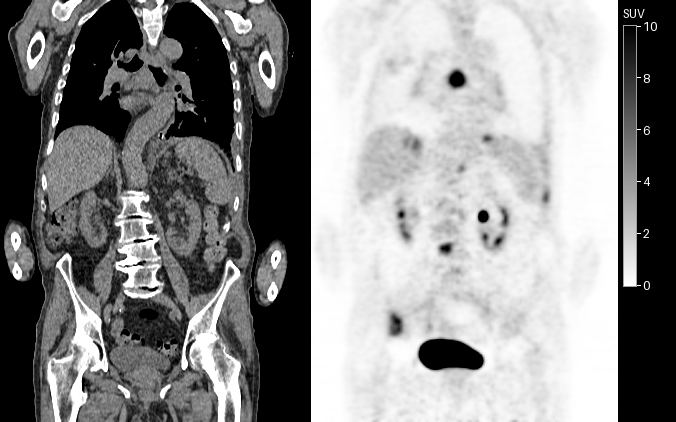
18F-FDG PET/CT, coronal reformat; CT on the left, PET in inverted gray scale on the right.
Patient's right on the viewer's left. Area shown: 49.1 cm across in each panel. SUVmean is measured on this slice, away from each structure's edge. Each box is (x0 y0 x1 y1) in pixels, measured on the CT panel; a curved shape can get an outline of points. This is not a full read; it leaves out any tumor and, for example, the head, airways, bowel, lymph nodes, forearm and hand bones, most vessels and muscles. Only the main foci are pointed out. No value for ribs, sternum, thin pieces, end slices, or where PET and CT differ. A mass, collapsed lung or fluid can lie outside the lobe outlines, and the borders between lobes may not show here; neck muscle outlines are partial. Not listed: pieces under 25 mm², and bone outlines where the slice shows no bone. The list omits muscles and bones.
The plane lies in the middle of the trunk.
Left adrenal at (167 167 180 181). The right adrenal is at (105 163 113 177). Left kidney (166 191 201 254): mean SUV 4.2. The right kidney is at (79 191 106 247), mean SUV 3.0. Liver, (46 126 111 211), mean SUV 2.4 away from the foci. Lower lobe of the left lung, (168 77 233 143), mean SUV 0.6. Lower lobe of the right lung, (54 81 130 140), mean SUV 0.6. Middle lobe of the right lung at (81 77 103 95) and (63 81 78 93). The upper lobe of the left lung is at (164 2 231 89), mean SUV 0.4. The upper lobe of the right lung is at (67 0 142 82), mean SUV 0.6. The spleen is at (175 137 230 203), mean SUV 2.4. The left atrium is at (123 94 142 108). Aorta, outline 164,94 172,94 174,110 165,123 142,146 140,157 146,173 146,183 144,187 139,187 132,183 123,166 121,158 123,146 136,120 144,116 156,105 164,97 and (159 39 182 59), mean SUV 1.8. Right iliac or femoral artery: (103 304 111 322). Left iliac or femoral vein outline 159,293 167,294 175,302 180,311 180,320 176,318 176,315 173,314 172,309 168,305 153,299: mean SUV 2.5. The right iliac or femoral vein is at (112 293 124 312). The pulmonary artery is at (106 69 127 85) and (175 73 191 95), mean SUV 1.9.
Increased uptake in or close to the left kidney lies at (167 210 177 222), (180 233 192 248) and (189 208 197 226); brightest of these: peak above the display maximum of SUV 10. Increased uptake in or close to the right kidney lies at (85 208 94 218) and (88 221 98 239); brightest of these: peak above the display maximum of SUV 10.
There is a focus of increased uptake in the chest, near the midline (peak above the display maximum of SUV 10), at (134 68 155 87). A focus of increased uptake lies in the spine, at (128 242 141 254); peak above the display maximum of SUV 10. There is a focus of increased uptake in the right pelvic bone (SUV up to 9.8 here), at (78 313 91 335). There is a focus of increased uptake in the liver (SUV up to 6.2 here), at (99 139 109 151). Focal uptake in the liver, at (93 137 98 145): SUV up to 4.8 here.
There is also increased uptake at (148 165 152 172) (SUV up to 5.4 here), outside the named organs. Uptake is also increased at (106 338 172 370), (231 191 237 202) and (172 135 181 142) (highest among them: peak above the display maximum of SUV 10).